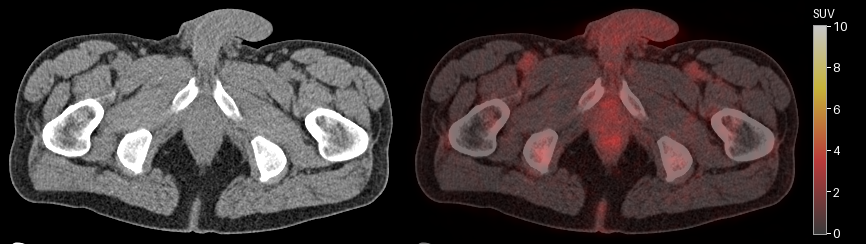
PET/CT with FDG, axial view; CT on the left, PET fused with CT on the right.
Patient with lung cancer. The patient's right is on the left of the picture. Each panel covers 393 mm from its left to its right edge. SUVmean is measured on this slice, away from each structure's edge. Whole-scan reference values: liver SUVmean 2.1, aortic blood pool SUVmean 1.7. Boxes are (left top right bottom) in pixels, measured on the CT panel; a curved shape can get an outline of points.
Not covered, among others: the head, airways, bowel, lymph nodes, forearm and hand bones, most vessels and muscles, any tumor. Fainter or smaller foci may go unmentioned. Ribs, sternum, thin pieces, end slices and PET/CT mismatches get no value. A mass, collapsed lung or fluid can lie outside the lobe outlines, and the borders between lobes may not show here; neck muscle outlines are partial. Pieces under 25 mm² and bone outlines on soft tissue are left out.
The slice passes through the pelvis.
Left gluteus maximus, (221 166 365 216), SUVmean 0.5. The right gluteus maximus is at (35 156 175 212), SUVmean 0.5. Left iliopsoas (301 82 328 105): SUVmean 0.7. Right iliopsoas (76 65 109 93): SUVmean 0.7. The left ischium is at (252 136 286 181), SUVmean 1.3. The left inferior pubic (ischiopubic) ramus is at (213 80 241 122), SUVmean 1.2. Right ischium (118 130 151 173): SUVmean 1.5. Right pubic bone, (170 79 197 113), SUVmean 1.5. Left femur, (305 108 368 160), SUVmean 0.7. Right femur, (43 98 103 156), SUVmean 0.6.